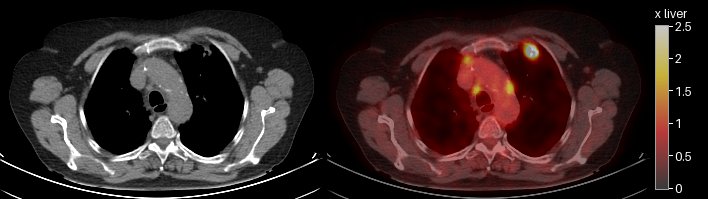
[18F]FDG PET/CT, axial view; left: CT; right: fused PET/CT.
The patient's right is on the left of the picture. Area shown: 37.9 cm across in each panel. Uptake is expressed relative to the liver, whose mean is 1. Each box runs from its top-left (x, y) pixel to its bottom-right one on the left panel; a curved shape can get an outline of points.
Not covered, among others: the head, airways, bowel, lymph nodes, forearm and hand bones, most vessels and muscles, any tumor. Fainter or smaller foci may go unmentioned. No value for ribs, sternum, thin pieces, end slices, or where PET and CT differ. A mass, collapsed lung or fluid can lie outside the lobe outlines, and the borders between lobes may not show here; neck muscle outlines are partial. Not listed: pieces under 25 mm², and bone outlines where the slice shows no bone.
Chest.
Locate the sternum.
At (146, 38) to (181, 52).
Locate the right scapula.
Outline (56, 113) (65, 119) (68, 138) (76, 149) (81, 154) (90, 154) (97, 158) (111, 171) (99, 161) (83, 155) (74, 158) (75, 168) (68, 165) (69, 149) (64, 140) (63, 129) (57, 122) (51, 121) (51, 117).
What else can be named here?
Right ribs: (91, 52) to (107, 83) and (80, 110) to (86, 128) and (90, 140) to (99, 152) and (112, 141) to (149, 160)
Right upper lobe: (85, 49) to (150, 151); mean uptake 0.3 times the liver's
Left deep back muscles: (167, 156) to (189, 171); mean uptake 0.5 times the liver's
Aorta: (146, 58) to (191, 123); mean uptake 0.9 times the liver's
Left lower lobe: (180, 121) to (234, 155)
Right deep back muscles: (136, 154) to (159, 170); mean uptake 0.5 times the liver's
Left scapula: outline (270, 107) (273, 107) (274, 110) (264, 116) (263, 133) (254, 148) (255, 154) (259, 157) (258, 161) (245, 160) (225, 169) (227, 165) (243, 159) (249, 153) (263, 127) (261, 112)
Left upper lobe: (176, 44) to (243, 128); mean uptake 0.3 times the liver's
Vertebrae (parts of two levels): (151, 117) to (175, 138) and (167, 143) to (186, 160) and (151, 144) to (157, 147) and (149, 145) to (173, 162) and (139, 151) to (148, 158); mean uptake 0.7 times the liver's
Left ribs: (213, 42) to (235, 75) and (242, 102) to (247, 119) and (233, 130) to (242, 144) and outline (176, 134) (179, 135) (181, 144) (192, 153) (205, 158) (221, 155) (223, 156) (222, 159) (217, 162) (204, 162) (191, 158) (176, 144)
Focal uptake in the left lung field, in or next to the left upper lobe, at (197, 43) to (211, 59): peak above 2.5 times the liver's mean, the top of the scale. There is a focus of increased uptake in the chest, right of the midline (peak uptake 1.8 times the liver's mean), at (146, 86) to (152, 93).